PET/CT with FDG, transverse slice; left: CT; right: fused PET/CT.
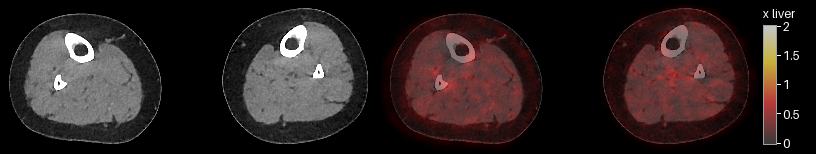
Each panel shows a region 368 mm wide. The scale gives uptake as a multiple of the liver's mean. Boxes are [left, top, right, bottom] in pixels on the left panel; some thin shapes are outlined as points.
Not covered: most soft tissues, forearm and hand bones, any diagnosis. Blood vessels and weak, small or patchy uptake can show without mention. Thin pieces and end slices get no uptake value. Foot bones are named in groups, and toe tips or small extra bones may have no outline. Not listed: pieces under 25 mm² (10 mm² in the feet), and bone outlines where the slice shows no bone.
Lower legs.
[{"structure": "left fibula", "location": "[313, 63, 324, 78]"}, {"structure": "right fibula", "location": "[53, 74, 66, 90]"}, {"structure": "left tibia", "location": "[281, 25, 307, 58]", "uptake": "mean uptake 0.1 times the liver's"}, {"structure": "right tibia", "location": "[64, 33, 94, 62]", "uptake": "mean uptake 0.2 times the liver's"}]